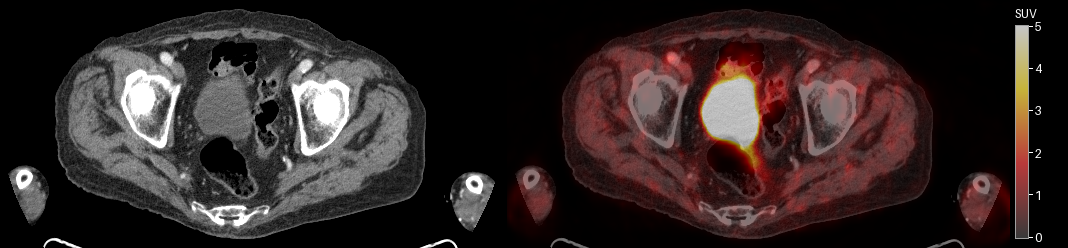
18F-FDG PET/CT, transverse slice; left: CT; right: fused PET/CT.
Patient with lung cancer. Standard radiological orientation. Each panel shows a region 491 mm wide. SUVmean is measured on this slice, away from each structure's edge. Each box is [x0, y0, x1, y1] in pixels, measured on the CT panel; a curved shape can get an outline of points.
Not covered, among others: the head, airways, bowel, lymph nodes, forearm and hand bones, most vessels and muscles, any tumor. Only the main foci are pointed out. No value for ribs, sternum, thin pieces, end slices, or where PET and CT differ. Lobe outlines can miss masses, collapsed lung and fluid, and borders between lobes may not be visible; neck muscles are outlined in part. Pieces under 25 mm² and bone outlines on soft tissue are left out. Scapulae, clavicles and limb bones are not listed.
The slice passes through the pelvis.
Anatomy and uptake:
- Left iliac artery: [300, 59, 313, 72]
- Right iliac artery: [160, 53, 171, 64]
- Left iliac vein: [289, 68, 302, 82]
- Right iliac vein: [171, 62, 184, 78]
- Left gluteus maximus: outline 363,162 385,165 381,172 356,189 337,193 294,212 277,212 277,206 286,197 321,176; SUVmean about 0.7
- Right gluteus maximus: outline 88,145 117,151 147,166 176,188 187,203 187,209 180,209 162,196 106,172 86,155 83,146; SUVmean about 0.6
- Left gluteus medius: [326, 100, 405, 165]; SUVmean about 0.7
- Right gluteus medius: [69, 86, 114, 147]; SUVmean about 0.8
- Left gluteus minimus: outline 369,93 381,96 381,104 373,118 344,145 331,150 329,146 345,130; SUVmean about 0.8
- Right gluteus minimus: outline 100,77 107,83 108,93 133,133 123,130 101,107 95,92 95,83; SUVmean about 0.7
- Left iliopsoas: [312, 62, 371, 81]; SUVmean about 0.8
- Right iliopsoas: [111, 49, 165, 75]; SUVmean about 0.8
- Left hip bone: [291, 80, 348, 155]; SUVmean about 0.3
- Right hip bone: [121, 69, 180, 147]; SUVmean about 0.3
- Sacrum: [192, 202, 268, 225]; SUVmean about 0.3
There is increased uptake at [195, 77, 251, 147] (peak over SUV 5, where the scale ends).